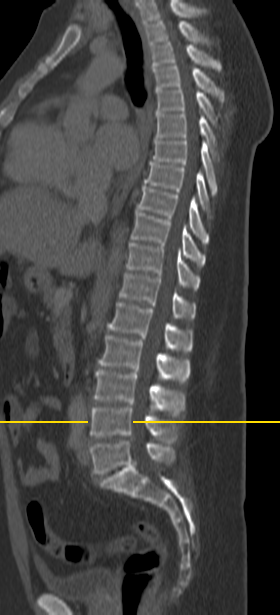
The yellow line on this side view shows where the following axial slice lies.
The slice is at L4.
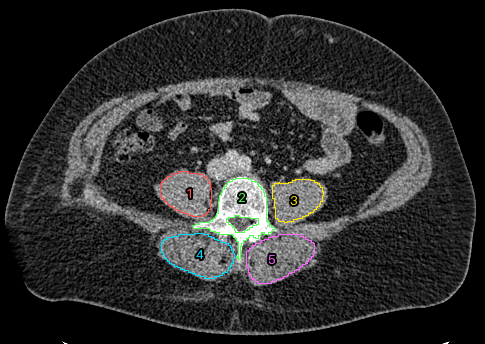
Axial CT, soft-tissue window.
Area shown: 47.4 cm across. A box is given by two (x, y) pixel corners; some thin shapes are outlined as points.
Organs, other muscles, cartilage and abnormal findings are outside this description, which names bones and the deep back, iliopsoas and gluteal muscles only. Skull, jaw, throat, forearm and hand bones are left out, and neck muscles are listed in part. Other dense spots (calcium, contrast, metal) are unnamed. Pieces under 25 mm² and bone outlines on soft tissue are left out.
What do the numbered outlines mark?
1: right psoas muscle
2: L4
3: left psoas muscle
4: right paraspinal muscles
5: left paraspinal muscles